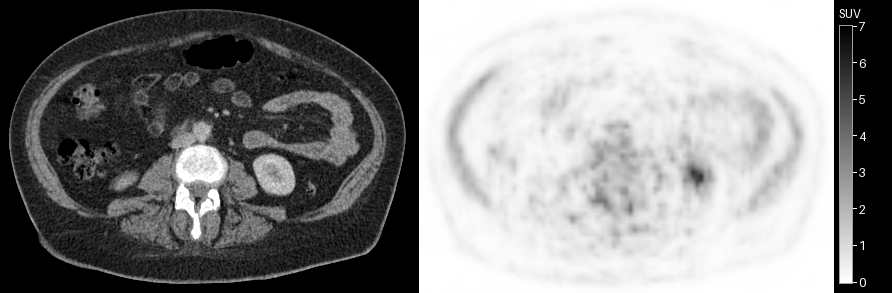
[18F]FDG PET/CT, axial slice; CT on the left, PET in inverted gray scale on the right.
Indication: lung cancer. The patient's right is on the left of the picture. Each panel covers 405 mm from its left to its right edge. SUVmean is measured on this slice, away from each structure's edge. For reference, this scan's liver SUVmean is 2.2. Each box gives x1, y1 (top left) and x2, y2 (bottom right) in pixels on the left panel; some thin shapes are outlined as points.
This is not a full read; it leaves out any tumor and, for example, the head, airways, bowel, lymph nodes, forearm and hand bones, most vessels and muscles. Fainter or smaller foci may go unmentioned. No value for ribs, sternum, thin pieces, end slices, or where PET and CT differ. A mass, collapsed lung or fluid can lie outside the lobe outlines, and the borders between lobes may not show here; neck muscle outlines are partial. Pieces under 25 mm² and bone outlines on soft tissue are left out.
Abdominal level.
[{"structure": "left kidney", "location": "x1=253 y1=154 x2=295 y2=194", "uptake": "mean SUV 2.8, above the liver"}, {"structure": "right kidney", "location": "x1=114 y1=172 x2=136 y2=190"}, {"structure": "aorta", "location": "x1=193 y1=121 x2=210 y2=140", "uptake": "mean SUV 1.7, below the liver"}, {"structure": "IVC", "location": "x1=171 y1=132 x2=195 y2=148", "uptake": "mean SUV 1.5, below the liver"}, {"structure": "left paraspinal muscles", "location": "x1=205 y1=209 x2=264 y2=247", "uptake": "mean SUV 1.0"}, {"structure": "right paraspinal muscles", "location": "x1=123 y1=206 x2=189 y2=248", "uptake": "mean SUV 0.8"}, {"structure": "left psoas muscle", "location": "x1=230 y1=161 x2=255 y2=197", "uptake": "mean SUV 1.4"}, {"structure": "right psoas muscle", "location": "x1=139 y1=155 x2=172 y2=193", "uptake": "mean SUV 1.2"}, {"structure": "vertebrae (parts of two levels)", "location": "x1=175 y1=145 x2=226 y2=209 and x1=209 y1=188 x2=219 y2=209 and x1=181 y1=199 x2=200 y2=238 and x1=200 y1=199 x2=213 y2=215"}]
Increased uptake in or close to the left kidney lies at x1=271 y1=168 x2=284 y2=184; SUV up to 5.7 here.